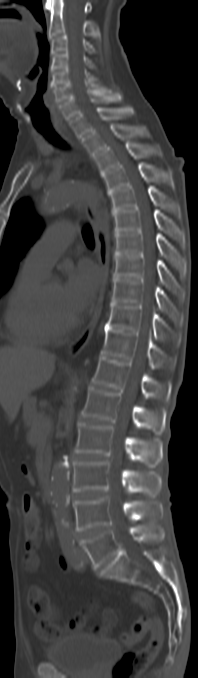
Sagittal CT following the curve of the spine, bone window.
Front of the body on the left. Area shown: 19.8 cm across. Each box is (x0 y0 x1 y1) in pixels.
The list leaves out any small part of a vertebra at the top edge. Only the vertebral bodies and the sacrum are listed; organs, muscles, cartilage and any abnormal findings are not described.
Vertebral levels from the top down:
- C2: (49 0 64 38) (only partly shown)
- C3: (52 37 67 50)
- C4: (52 54 67 68)
- C5: (52 72 67 84)
- C6: (56 86 70 98)
- C7: (61 101 77 117)
- T1: (71 117 89 135)
- T2: (84 133 103 153)
- T3: (97 151 116 170)
- T4: (104 168 128 190)
- T5: (112 189 136 209)
- T6: (115 210 139 230)
- T7: (117 234 142 254)
- T8: (115 258 142 277)
- T9: (112 282 142 302)
- T10: (109 306 141 329)
- T11: (103 330 137 358)
- T12: (95 359 129 387)
- L1: (83 389 120 419)
- L2: (76 423 113 452)
- L3: (73 462 108 490)
- L4: (73 498 109 529)
- L5: (82 531 117 562)
- Sacrum and coccyx: (99 549 184 665)